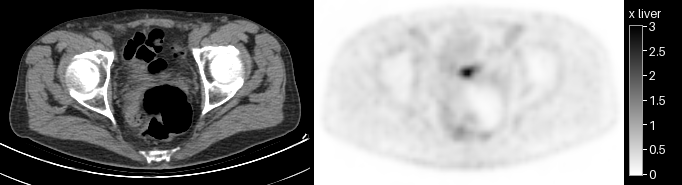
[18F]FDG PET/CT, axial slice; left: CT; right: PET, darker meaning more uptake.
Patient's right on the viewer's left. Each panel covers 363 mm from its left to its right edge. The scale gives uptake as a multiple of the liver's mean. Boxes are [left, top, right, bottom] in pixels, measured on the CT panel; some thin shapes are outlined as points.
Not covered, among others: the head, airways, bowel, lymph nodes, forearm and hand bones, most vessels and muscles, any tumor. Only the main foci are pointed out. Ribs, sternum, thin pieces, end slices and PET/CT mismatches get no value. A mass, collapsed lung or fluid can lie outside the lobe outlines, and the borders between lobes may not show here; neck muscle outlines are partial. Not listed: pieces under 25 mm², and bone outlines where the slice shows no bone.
Pelvic level.
Left external iliac or femoral artery at [200, 25, 210, 35]. Right external iliac or femoral artery at [93, 31, 101, 39]. The left external iliac or femoral vein is at [189, 31, 201, 46]. Right external iliac or femoral vein at [100, 35, 112, 46]. Left gluteus maximus outline 278,97 281,99 282,110 277,122 240,130 198,152 184,153 184,148 196,135 227,114: mean uptake 0.3 times the liver's. Right gluteus maximus, outline 33,107 48,115 76,118 99,126 129,146 137,156 131,158 85,140 58,137 36,130 30,122, mean uptake 0.3 times the liver's. The left gluteus medius is at [251, 53, 281, 102], mean uptake 0.3 times the liver's. Right gluteus medius, [26, 66, 53, 111], mean uptake 0.3 times the liver's. The left gluteus minimus is at [241, 46, 266, 94], mean uptake 0.3 times the liver's. The right gluteus minimus is at outline 48,62 54,78 72,99 72,103 61,102 49,90 45,80, mean uptake 0.3 times the liver's. Left iliopsoas [205, 24, 248, 45]: mean uptake 0.3 times the liver's. Right iliopsoas, [57, 32, 97, 50], mean uptake 0.4 times the liver's. Left ilium and acetabulum, [193, 47, 242, 113], mean uptake 0.3 times the liver's. Right ilium and acetabulum, [71, 50, 112, 120], mean uptake 0.4 times the liver's. Coccyx or lowest sacrum at [137, 148, 176, 161]. Left femur [210, 56, 239, 83]: mean uptake 0.1 times the liver's. Right femur, [65, 60, 98, 92], mean uptake 0.2 times the liver's.
Further areas of uptake in the abdomen or pelvis: [148, 69, 158, 76]; peak uptake 2.9 times the liver's mean.